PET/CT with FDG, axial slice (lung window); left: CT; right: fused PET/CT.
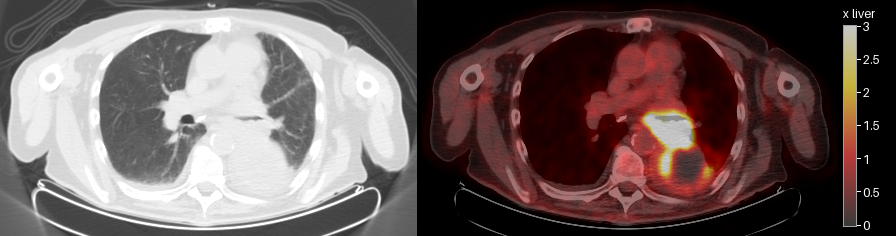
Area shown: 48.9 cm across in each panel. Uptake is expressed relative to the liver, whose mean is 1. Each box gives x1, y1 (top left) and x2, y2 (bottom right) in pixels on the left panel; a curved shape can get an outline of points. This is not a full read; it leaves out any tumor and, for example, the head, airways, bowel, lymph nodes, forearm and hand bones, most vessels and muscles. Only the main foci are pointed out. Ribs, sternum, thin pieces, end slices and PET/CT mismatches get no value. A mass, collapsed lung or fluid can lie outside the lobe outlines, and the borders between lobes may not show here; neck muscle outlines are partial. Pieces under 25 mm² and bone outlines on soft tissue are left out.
Chest.
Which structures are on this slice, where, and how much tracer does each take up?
On this slice:
Right lower lobe: x1=101 y1=121 x2=193 y2=182 and x1=200 y1=125 x2=205 y2=130; mean uptake 0.3 times the liver's
Right middle lobe: x1=100 y1=81 x2=168 y2=130
Left upper lobe: x1=255 y1=32 x2=315 y2=148; mean uptake 0.3 times the liver's
Right upper lobe: x1=100 y1=30 x2=210 y2=106 and x1=100 y1=118 x2=110 y2=130; mean uptake 0.2 times the liver's
Aorta: x1=196 y1=48 x2=224 y2=77 and x1=211 y1=130 x2=233 y2=153; mean uptake 0.7 times the liver's
Pulmonary artery: x1=227 y1=45 x2=256 y2=84 and x1=173 y1=94 x2=212 y2=116; mean uptake 0.7 times the liver's
Left deep back muscles: x1=209 y1=200 x2=244 y2=215; mean uptake 0.4 times the liver's
Right deep back muscles: x1=169 y1=199 x2=199 y2=217; mean uptake 0.4 times the liver's
Left humerus: x1=357 y1=72 x2=377 y2=95; mean uptake 0.3 times the liver's
Right humerus: x1=39 y1=64 x2=62 y2=89; mean uptake 0.4 times the liver's
Left scapula: x1=303 y1=181 x2=320 y2=200
Right scapula: x1=86 y1=167 x2=107 y2=200
Sternum: x1=203 y1=17 x2=231 y2=32
Vertebrae (parts of two levels): x1=192 y1=148 x2=222 y2=185 and x1=189 y1=188 x2=199 y2=194 and x1=212 y1=191 x2=220 y2=195 and x1=189 y1=193 x2=221 y2=210; mean uptake 0.9 times the liver's
Right ribs: x1=132 y1=29 x2=152 y2=41 and x1=100 y1=54 x2=111 y2=69 and x1=92 y1=82 x2=99 y2=97 and x1=91 y1=110 x2=98 y2=126 and x1=96 y1=141 x2=106 y2=163 and outline 190,180 190,188 168,200 133,197 126,194 119,184 123,183 141,192 161,192 182,188
Left ribs: x1=280 y1=36 x2=301 y2=57 and x1=314 y1=74 x2=322 y2=90 and x1=316 y1=104 x2=323 y2=121 and x1=310 y1=141 x2=320 y2=159 and x1=289 y1=171 x2=307 y2=194 and outline 223,182 231,192 259,201 245,203 230,198 220,189 220,185
An area of increased uptake lies in the chest, left of the midline, covering x1=220 y1=109 x2=274 y2=179; peak over 3 x liver, where the scale ends. There is a focus of increased uptake in the chest, left of the midline (peak uptake 2.1 times the liver's mean), at x1=282 y1=165 x2=292 y2=179.